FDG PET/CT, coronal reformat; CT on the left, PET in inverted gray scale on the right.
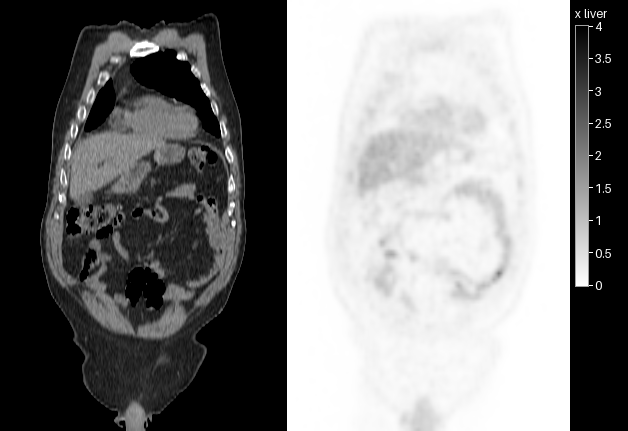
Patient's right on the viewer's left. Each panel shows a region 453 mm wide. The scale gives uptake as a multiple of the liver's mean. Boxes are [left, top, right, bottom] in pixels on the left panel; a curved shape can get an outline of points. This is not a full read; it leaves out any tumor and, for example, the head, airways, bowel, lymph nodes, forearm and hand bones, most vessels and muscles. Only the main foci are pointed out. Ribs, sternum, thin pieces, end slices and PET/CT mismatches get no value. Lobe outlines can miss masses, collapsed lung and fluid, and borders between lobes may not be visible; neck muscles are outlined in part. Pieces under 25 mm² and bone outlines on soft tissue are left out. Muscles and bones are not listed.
The plane lies in the front part of the trunk.
Structures:
Gallbladder: [75, 194, 92, 205]; mean uptake 0.4 times the liver's
Liver: [70, 131, 165, 199]; mean uptake on this slice 0.9 times the whole liver's mean
Right middle lobe: [85, 94, 114, 130]; mean uptake 0.3 times the liver's
Left upper lobe: outline 166,50 172,50 175,53 175,58 179,59 180,62 188,62 191,74 198,81 200,90 208,100 210,111 215,116 220,131 219,136 211,133 210,130 205,130 203,127 204,122 199,115 199,109 192,105 191,102 183,102 182,99 176,99 175,96 162,93 161,90 157,90 156,86 141,83 140,80 134,77 132,71 133,62 136,62 137,59 145,59 146,56 151,56 152,53 165,53; mean uptake 0.2 times the liver's
Right upper lobe: [95, 81, 113, 102]
Pancreas: [152, 178, 154, 183]
Stomach: [113, 159, 151, 193] and [153, 144, 184, 165]; mean uptake 0.5 times the liver's
Myocardium: [166, 106, 198, 136]
Right atrium: [114, 109, 119, 121]
Left ventricle: [177, 112, 193, 133]
Right ventricle: [124, 94, 174, 136]; mean uptake 0.6 times the liver's